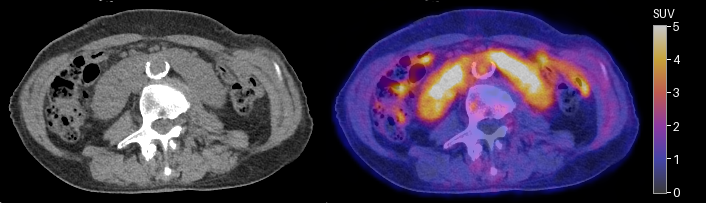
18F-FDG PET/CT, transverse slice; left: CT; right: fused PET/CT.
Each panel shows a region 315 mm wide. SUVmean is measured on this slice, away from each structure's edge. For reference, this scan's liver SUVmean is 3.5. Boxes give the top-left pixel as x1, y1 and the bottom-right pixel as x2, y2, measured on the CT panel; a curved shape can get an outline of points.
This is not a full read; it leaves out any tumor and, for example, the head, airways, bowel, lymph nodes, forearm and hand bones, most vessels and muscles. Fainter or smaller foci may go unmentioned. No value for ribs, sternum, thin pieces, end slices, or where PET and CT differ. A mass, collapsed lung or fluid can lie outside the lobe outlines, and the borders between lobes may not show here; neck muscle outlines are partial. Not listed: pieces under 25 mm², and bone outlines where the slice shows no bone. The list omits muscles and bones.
Abdomen.
The left kidney is at x1=207 y1=84 x2=223 y2=106. Right kidney, x1=92 y1=80 x2=122 y2=117, mean SUV 3.9, similar to the liver. Aorta, x1=146 y1=57 x2=168 y2=77, mean SUV 3.2, similar to the liver. The IVC is at x1=130 y1=75 x2=145 y2=90.
There is also increased uptake at x1=167 y1=54 x2=210 y2=83 and x1=105 y1=66 x2=134 y2=97 (highest among them: peak above the display maximum of SUV 5).